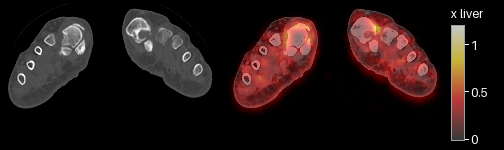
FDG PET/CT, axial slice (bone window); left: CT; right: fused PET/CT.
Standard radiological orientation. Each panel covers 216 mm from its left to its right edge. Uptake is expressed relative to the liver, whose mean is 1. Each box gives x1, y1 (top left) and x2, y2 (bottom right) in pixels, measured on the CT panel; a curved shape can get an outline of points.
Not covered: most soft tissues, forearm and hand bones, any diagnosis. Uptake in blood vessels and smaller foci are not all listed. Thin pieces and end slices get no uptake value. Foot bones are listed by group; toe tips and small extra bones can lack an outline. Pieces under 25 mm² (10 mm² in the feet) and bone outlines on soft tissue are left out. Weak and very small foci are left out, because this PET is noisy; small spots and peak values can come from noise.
Ankle or foot level.
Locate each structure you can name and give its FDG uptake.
The left metatarsal bones are at x1=127 y1=21 x2=183 y2=51 and x1=193 y1=63 x2=203 y2=76 and x1=183 y1=51 x2=191 y2=62, mean uptake 0.2 times the liver's. The right metatarsal bones are at x1=61 y1=23 x2=85 y2=54 and x1=44 y1=34 x2=54 y2=45 and x1=17 y1=72 x2=25 y2=85 and x1=26 y1=60 x2=34 y2=70 and x1=35 y1=46 x2=42 y2=54, mean uptake 0.3 times the liver's. Left toe bones at x1=132 y1=17 x2=146 y2=20.